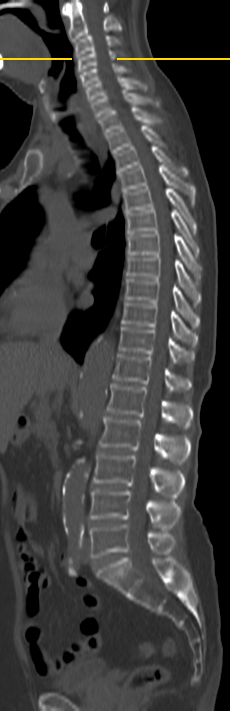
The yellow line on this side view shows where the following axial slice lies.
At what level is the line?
The slice is at C4.
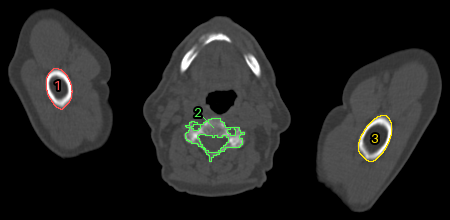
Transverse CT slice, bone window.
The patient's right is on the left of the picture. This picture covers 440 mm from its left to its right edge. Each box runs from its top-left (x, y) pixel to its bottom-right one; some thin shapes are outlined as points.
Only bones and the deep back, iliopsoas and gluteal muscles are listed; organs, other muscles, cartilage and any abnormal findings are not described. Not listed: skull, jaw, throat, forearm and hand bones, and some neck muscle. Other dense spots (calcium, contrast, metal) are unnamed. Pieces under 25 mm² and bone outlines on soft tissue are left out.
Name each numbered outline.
1: right humerus
2: C4 vertebra
3: left humerus